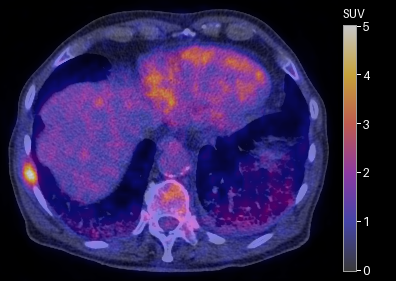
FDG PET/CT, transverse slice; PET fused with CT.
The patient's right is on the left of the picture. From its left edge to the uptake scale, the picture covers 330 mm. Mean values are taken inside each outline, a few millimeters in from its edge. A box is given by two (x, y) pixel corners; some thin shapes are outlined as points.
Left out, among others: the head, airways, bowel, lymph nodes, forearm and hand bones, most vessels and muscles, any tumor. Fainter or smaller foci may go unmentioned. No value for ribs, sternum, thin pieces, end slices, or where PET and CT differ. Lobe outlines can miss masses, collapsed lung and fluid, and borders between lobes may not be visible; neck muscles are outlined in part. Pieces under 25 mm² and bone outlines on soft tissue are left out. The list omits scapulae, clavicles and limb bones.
Lower chest and upper abdomen.
The liver is at (36, 84)-(139, 200), SUVmean 1.5. Left lower lobe, (196, 111)-(309, 207) and (251, 195)-(267, 206) and (258, 181)-(266, 190), SUVmean 0.7, below the liver. Right lower lobe outline (145, 139) (152, 142) (155, 150) (149, 172) (142, 178) (145, 183) (134, 218) (119, 216) (119, 219) (112, 220) (112, 214) (100, 207) (96, 209) (102, 215) (82, 215) (82, 210) (101, 205) (119, 188) (134, 150) and (39, 165)-(59, 198) and (34, 117)-(42, 133) and (54, 197)-(66, 211) and (69, 205)-(79, 220) and (100, 218)-(108, 223): SUVmean 0.6, well below the liver. The right middle lobe is at outline (85, 54) (104, 57) (110, 65) (109, 73) (101, 79) (68, 83) (51, 92) (37, 106) (43, 85) (57, 67), SUVmean 0.6, well below the liver. The left upper lobe is at (282, 76)-(306, 112). The myocardium is at (210, 74)-(269, 130), SUVmean 1.5, similar to the liver. Right atrium at (156, 85)-(169, 106). Left ventricle: (250, 77)-(263, 92). The right ventricle is at (170, 48)-(259, 106), SUVmean 2.0, above the liver. Aorta (156, 148)-(192, 175): SUVmean 1.5, similar to the liver. The inferior vena cava is at (134, 100)-(161, 136), SUVmean 1.1, below the liver. Left deep back muscles, (174, 241)-(232, 261), SUVmean 0.7. The right deep back muscles are at (113, 239)-(161, 258), SUVmean 0.6. Vertebrae (parts of two levels), (145, 180)-(196, 244) and outline (151, 231) (156, 231) (165, 236) (170, 234) (178, 236) (175, 237) (170, 247) (172, 260) (163, 260) (165, 248) (160, 239) (153, 235), SUVmean 2.1. Right ribs at outline (79, 38) (82, 39) (82, 51) (72, 58) (66, 59) (58, 66) (54, 66) (57, 57) (66, 48) (73, 44) (77, 45) and (26, 87)-(33, 109) and (25, 136)-(30, 155) and (34, 187)-(52, 215) and (133, 211)-(147, 234) and (86, 242)-(107, 247). Left ribs: (284, 60)-(298, 79) and (310, 100)-(316, 118) and (308, 145)-(313, 161) and (296, 185)-(306, 203) and (190, 216)-(198, 229) and (207, 231)-(222, 243) and (247, 234)-(270, 247).
Focal uptake in the chest, right of the midline, next to the right lower lobe, at (25, 167)-(35, 184): peak above SUV 5, the top of the scale.